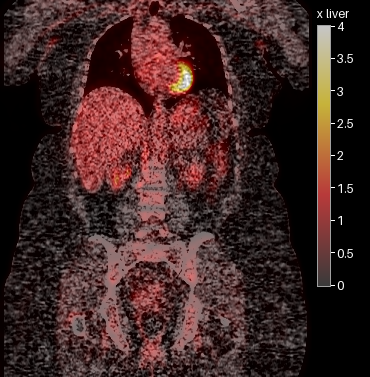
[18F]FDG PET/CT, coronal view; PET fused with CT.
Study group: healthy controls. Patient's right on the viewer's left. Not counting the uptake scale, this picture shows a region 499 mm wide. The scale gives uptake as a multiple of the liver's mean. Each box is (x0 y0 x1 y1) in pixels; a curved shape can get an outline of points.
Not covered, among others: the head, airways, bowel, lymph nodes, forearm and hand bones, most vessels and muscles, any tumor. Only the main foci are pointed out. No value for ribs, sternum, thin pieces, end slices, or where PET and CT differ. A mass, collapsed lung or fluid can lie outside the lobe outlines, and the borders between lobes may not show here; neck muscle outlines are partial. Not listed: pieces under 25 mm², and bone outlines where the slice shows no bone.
The plane lies in the middle of the trunk.
Left adrenal: (168 141 171 146). The right adrenal is at (133 142 139 147). Left kidney, (183 153 206 188), about 1.0 x liver. Right kidney (105 161 125 194): about 1.2 x liver. The liver is at (75 88 145 194), mean uptake on this slice 1.1 times the whole liver's mean. Lower lobe of the left lung (187 73 226 96) and (166 101 178 109): about 0.2 x liver. Lower lobe of the right lung outline 93,81 114,81 121,84 135,82 139,90 151,98 151,110 148,116 146,118 140,103 131,94 124,93 116,87 98,87 83,96 86,82: about 0.5 x liver. Middle lobe of the right lung, (87 62 134 83), about 0.3 x liver. Upper lobe of the left lung (170 16 223 81): about 0.4 x liver. The upper lobe of the right lung is at (91 19 132 64), about 0.3 x liver. Pancreas, (175 132 207 150), about 0.6 x liver. The stomach with its contents is at (168 106 196 131), about 1.1 x liver. Left lobe of the thyroid at (161 0 164 3). Heart muscle, (171 70 189 93), about 3.9 x liver. The left atrium is at (141 56 175 86), about 1.1 x liver. Aorta, (152 106 163 152) and (144 25 170 44), about 0.9 x liver. The pulmonary artery is at (145 41 174 55), about 1.1 x liver. Left gluteus maximus, (218 271 241 376), about 0.2 x liver. Right gluteus maximus (61 333 83 376) and (61 292 69 320): about 0.2 x liver. Left gluteus medius, (197 241 229 311), about 0.2 x liver. Right gluteus medius (62 242 103 314): about 0.3 x liver. The left psoas muscle is at (166 173 187 228), about 0.2 x liver. The right psoas muscle is at (117 176 138 238), about 0.2 x liver. The left iliac bone, acetabulum and ischium are at outline 199,232 207,232 212,235 212,237 200,244 195,252 196,281 192,294 199,302 201,314 196,321 195,335 181,350 177,351 174,345 176,337 183,328 186,302 191,291 190,285 179,274 183,257 188,251 191,238, about 0.6 x liver. Right iliac bone, acetabulum and ischium outline 92,235 101,235 115,246 114,250 116,252 118,249 121,269 125,273 114,285 114,298 121,333 128,343 128,350 126,351 116,347 115,342 108,335 105,321 100,317 101,302 108,294 108,255 103,247 89,240: about 0.6 x liver. Sacrum, (119 241 185 273), about 0.5 x liver. The left femur is at (221 315 228 326). The right femur is at (71 315 84 336), about 0.2 x liver. Left humerus: (238 0 254 6). Right humerus: (62 0 76 3). The left scapula is at (220 0 245 11), about 0.4 x liver. Vertebrae (parts of five levels) (145 157 161 166) and (140 170 166 187) and (139 191 165 206) and (141 210 163 219) and (159 229 173 237) and (134 230 145 237): about 0.8 x liver. Right ribs: (120 16 126 20) and (106 25 111 28) and (94 38 97 43) and (87 53 90 58) and (85 63 88 69) and (82 76 85 81) and (80 88 82 94) and (77 104 81 112) and (73 123 76 130) and (69 147 72 153) and (74 172 76 176). Left ribs: (185 15 191 18) and (204 23 208 27) and (216 37 218 40) and (220 47 223 52) and (222 59 225 64) and (225 72 228 78) and (228 85 231 91) and (228 101 231 108) and (232 117 235 125) and (236 142 238 149) and (235 167 237 172).